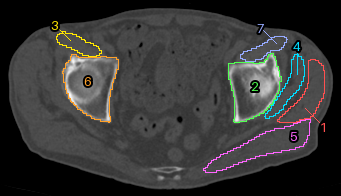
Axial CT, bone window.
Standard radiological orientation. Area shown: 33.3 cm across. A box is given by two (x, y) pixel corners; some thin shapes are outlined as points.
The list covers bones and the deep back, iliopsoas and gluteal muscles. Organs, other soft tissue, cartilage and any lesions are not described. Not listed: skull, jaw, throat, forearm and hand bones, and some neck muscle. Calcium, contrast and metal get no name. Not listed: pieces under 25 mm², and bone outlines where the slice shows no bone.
The slice passes through the pelvis.
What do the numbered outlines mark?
1: left gluteus medius
2: left iliac bone and acetabulum
3: right iliopsoas muscle
4: left gluteus minimus
5: left gluteus maximus
6: right iliac bone and acetabulum
7: left iliopsoas muscle
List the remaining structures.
Coccyx or lowest sacrum: (151, 167)-(182, 178)
Right femur: (72, 72)-(95, 95)
Right gluteus maximus: outline (28, 114) (72, 126) (135, 163) (144, 175) (131, 175) (95, 159) (42, 146) (31, 135) (26, 121)
Right gluteus medius: (14, 54)-(50, 118)
Right gluteus minimus: outline (43, 54) (49, 59) (53, 81) (72, 103) (75, 112) (56, 104) (43, 87) (39, 72)